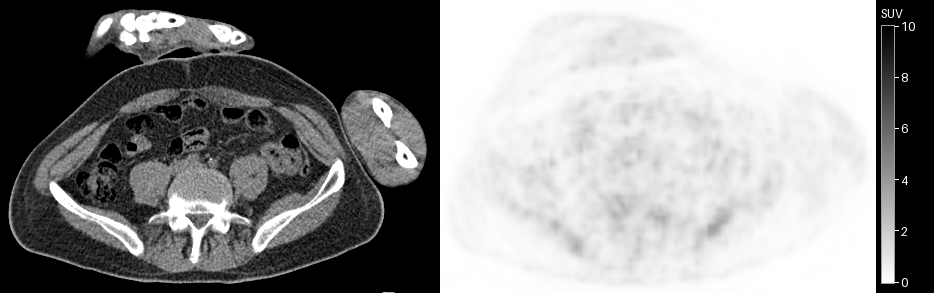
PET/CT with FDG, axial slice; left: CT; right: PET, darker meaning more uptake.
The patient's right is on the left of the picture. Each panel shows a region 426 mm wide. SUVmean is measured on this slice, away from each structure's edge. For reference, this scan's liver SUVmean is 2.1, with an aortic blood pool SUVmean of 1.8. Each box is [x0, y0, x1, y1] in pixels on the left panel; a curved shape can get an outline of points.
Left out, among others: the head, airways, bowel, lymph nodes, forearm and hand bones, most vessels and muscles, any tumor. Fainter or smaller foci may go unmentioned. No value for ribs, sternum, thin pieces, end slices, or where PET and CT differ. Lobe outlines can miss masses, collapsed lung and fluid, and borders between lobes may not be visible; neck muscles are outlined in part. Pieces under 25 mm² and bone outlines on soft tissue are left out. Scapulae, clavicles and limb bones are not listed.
Lower abdomen, at the iliac crests.
Left iliac artery: [207, 158, 218, 167]. Right iliac artery: [186, 154, 198, 162]. Left iliac vein at [187, 163, 203, 168]. Right iliac vein at [169, 160, 186, 174]. The left deep back muscles are at [204, 235, 248, 268], SUVmean 0.8. Right deep back muscles [147, 232, 191, 270]: SUVmean 0.8. Left gluteus medius outline 332,194 339,195 339,203 319,227 286,244 270,245 287,224: SUVmean 0.8. Right gluteus medius, outline 58,208 97,224 117,238 122,247 110,247 76,230 61,219 56,211, SUVmean 0.6. Left psoas [230, 157, 266, 197]: SUVmean 0.9. The left iliacus is at outline 321,175 322,182 308,197 266,216 264,212 270,204 287,195 308,191. Right psoas [130, 161, 168, 202]: SUVmean 1.0. Right iliacus: [95, 209, 122, 219]. Left hip bone outline 336,158 343,164 342,185 314,207 293,217 262,250 253,251 252,241 258,229 270,218 308,203 320,191: SUVmean 2.0. Right hip bone, outline 52,180 82,209 128,226 142,241 142,253 133,254 122,240 94,220 64,207 50,191, SUVmean 1.8. Vertebra, outline 173,194 186,201 220,204 225,200 224,211 240,215 248,222 232,220 226,231 221,230 217,223 210,223 200,238 197,259 193,262 190,259 192,228 188,223 172,228 168,222 150,222 153,215 169,210, SUVmean 2.2.